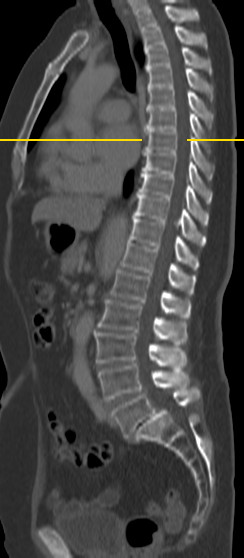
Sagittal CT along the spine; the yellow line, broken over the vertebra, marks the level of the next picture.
The line runs through the body of T7.
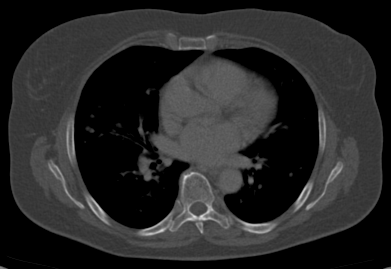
Transverse CT slice, bone window.
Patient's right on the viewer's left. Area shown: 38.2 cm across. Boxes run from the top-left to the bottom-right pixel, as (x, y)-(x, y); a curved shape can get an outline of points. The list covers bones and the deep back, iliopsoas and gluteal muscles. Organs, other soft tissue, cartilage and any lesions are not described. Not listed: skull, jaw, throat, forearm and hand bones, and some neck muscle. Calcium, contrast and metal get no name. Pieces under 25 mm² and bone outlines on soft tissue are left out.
| Structure | Location |
|---|---|
| part of T6 | (195, 222)-(202, 233) |
| T7 | (171, 172)-(228, 231) |
| left rib 5 | (318, 109)-(325, 153) |
| left rib 6 | (292, 183)-(311, 213) |
| left rib 7 | outline (227, 215) (251, 225) (260, 225) (261, 223) (274, 223) (274, 225) (268, 231) (255, 233) (254, 231) (243, 230) (236, 221) (230, 223) |
| right rib 5 | (66, 118)-(74, 165) |
| right rib 6 | (86, 195)-(110, 225) |
| right rib 7 | outline (178, 200) (180, 209) (174, 214) (167, 229) (149, 235) (138, 233) (165, 219) (175, 209) |
| sternum | (178, 38)-(206, 49) |
| left scapula | (307, 162)-(342, 208) |
| right scapula | (48, 161)-(82, 207) |
| left paraspinal muscles | (204, 223)-(236, 241) |
| right paraspinal muscles | (168, 225)-(196, 241) |